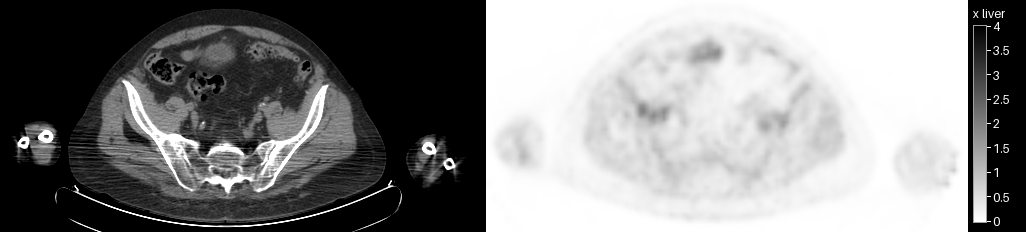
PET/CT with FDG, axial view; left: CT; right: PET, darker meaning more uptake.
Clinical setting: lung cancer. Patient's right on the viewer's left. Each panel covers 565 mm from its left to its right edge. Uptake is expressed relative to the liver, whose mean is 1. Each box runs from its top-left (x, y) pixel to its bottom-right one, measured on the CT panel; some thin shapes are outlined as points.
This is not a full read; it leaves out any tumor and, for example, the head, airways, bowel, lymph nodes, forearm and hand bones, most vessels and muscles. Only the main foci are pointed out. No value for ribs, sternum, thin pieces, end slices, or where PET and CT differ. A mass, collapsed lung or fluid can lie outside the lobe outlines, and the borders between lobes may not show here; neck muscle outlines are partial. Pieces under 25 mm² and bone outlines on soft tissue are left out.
Pelvic level.
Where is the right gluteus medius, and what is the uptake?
Outline (111, 93) (117, 98) (121, 123) (126, 133) (135, 142) (158, 154) (163, 160) (163, 167) (119, 158) (103, 148) (100, 140) (103, 105) (105, 98); about 0.6 x liver.
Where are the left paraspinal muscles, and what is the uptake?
At (233, 184) to (252, 199); about 0.5 x liver.
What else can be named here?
Right paraspinal muscles: (198, 184) to (222, 199); about 0.4 x liver
Right iliac bone: outline (123, 80) (132, 86) (152, 123) (165, 133) (175, 135) (174, 142) (191, 175) (192, 190) (179, 184) (156, 142) (135, 119); about 0.8 x liver
Left iliopsoas muscle: (262, 83) to (320, 139); about 1.0 x liver
Right iliopsoas muscle: (136, 84) to (186, 132); about 1.3 x liver
Right iliac artery: (187, 102) to (193, 110)
Right iliac vein: (191, 112) to (197, 122)
Left iliac bone: outline (324, 85) (327, 87) (316, 127) (290, 155) (273, 183) (256, 191) (254, 186) (275, 142) (294, 136) (303, 127); about 0.7 x liver
Right gluteus minimus: outline (120, 87) (125, 93) (132, 116) (152, 144) (136, 134) (127, 124) (119, 105) (117, 90)
Left gluteus minimus: outline (329, 91) (338, 97) (334, 110) (321, 132) (308, 140) (321, 119) (325, 96); about 0.5 x liver
Bladder: (212, 51) to (224, 60)
Left gluteus medius: outline (340, 99) (347, 103) (349, 110) (352, 136) (350, 146) (341, 154) (317, 160) (283, 175) (281, 173) (287, 163) (327, 127); about 0.7 x liver
Sacrum: (175, 136) to (273, 192); about 0.7 x liver
Left iliac vein: (253, 113) to (262, 122)
Right gluteus maximus: outline (115, 161) (157, 172) (184, 194) (168, 195) (121, 171) (113, 165); about 0.5 x liver
Left iliac artery: (258, 103) to (263, 109)
Left gluteus maximus: outline (319, 166) (325, 168) (303, 185) (280, 194) (271, 193) (285, 181); about 0.5 x liver